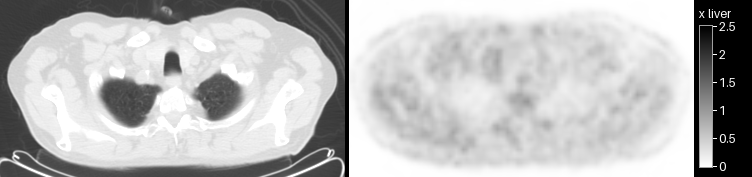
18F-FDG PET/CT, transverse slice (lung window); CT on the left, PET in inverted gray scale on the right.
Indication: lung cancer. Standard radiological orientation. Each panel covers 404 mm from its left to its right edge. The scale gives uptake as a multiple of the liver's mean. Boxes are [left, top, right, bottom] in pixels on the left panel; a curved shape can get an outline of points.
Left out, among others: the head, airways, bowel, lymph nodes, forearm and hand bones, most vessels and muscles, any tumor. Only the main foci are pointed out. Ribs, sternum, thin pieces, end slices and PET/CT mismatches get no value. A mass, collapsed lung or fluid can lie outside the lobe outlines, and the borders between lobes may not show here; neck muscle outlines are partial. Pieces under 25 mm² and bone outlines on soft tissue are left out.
The slice passes through the thoracic inlet.
Left upper lobe, [193, 71, 241, 120], mean uptake 0.2 times the liver's. Right upper lobe [100, 78, 160, 127]: mean uptake 0.2 times the liver's. Left thyroid lobe at [179, 46, 193, 67]. Right thyroid lobe, [147, 42, 168, 64], mean uptake 0.5 times the liver's. The left deep back muscles are at [181, 130, 206, 152], mean uptake 0.5 times the liver's. Right deep back muscles, [145, 130, 172, 152], mean uptake 0.5 times the liver's. The left clavicle is at [195, 37, 214, 51]. The right clavicle is at [127, 32, 147, 46]. Left scapula outline 288,80 297,83 302,92 284,105 284,130 288,140 277,144 273,123 254,125 266,115 274,98: mean uptake 0.6 times the liver's. Right scapula outline 51,84 60,89 70,117 82,127 100,132 105,140 91,139 83,132 73,130 68,136 70,148 59,147 57,142 62,134 57,120 57,107 42,95 44,88: mean uptake 0.6 times the liver's. The vertebrae (parts of three levels) are at [165, 88, 182, 96] and [160, 95, 185, 111] and outline 184,115 187,115 191,121 197,121 203,130 181,127 174,133 163,125 150,136 144,134 150,125 159,124 160,117 174,129, mean uptake 0.8 times the liver's. Right ribs at [110, 67, 123, 77] and [90, 74, 100, 92] and outline 102,116 113,124 126,129 136,129 150,122 150,124 153,123 141,133 124,134 109,127 102,120. The left ribs are at [222, 62, 234, 76] and [238, 73, 251, 84] and outline 250,102 252,105 246,113 225,127 211,129 196,120 195,116 210,122 222,121 237,114.